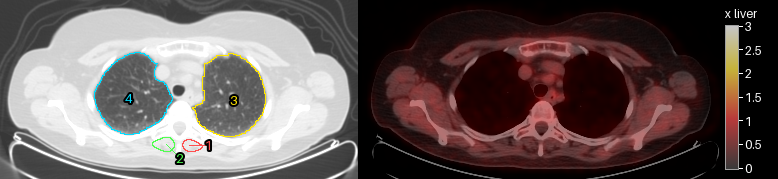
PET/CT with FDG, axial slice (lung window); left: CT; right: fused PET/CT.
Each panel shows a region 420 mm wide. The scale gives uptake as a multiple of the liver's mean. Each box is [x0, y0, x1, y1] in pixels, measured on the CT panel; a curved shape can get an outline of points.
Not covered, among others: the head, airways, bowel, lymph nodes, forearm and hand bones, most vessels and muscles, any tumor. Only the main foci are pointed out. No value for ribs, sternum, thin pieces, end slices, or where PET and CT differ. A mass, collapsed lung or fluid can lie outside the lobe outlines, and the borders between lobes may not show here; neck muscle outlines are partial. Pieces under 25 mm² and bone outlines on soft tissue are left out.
Thoracic level.
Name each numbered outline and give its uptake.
1: left deep back muscles
2: right deep back muscles, mean uptake 0.4 times the liver's
3: left upper lobe, mean uptake 0.2 times the liver's
4: right upper lobe, mean uptake 0.2 times the liver's
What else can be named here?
Left scapula: outline 298,104 308,105 309,108 294,118 277,148 272,147 271,140 245,146 249,139 256,135 269,135 284,127
Right scapula: outline 50,100 61,101 68,119 75,125 86,130 100,131 111,141 109,143 98,135 86,135 84,142 78,143 76,133 63,112 57,106 50,106 48,104
Sternum: [157, 40, 207, 55]
Vertebrae (parts of two levels): [169, 101, 191, 117] and outline 171,117 189,118 190,127 200,134 204,141 198,141 191,136 181,138 171,135 153,139 155,132 166,127 and [175, 137, 181, 155]
Right ribs: [102, 58, 113, 71] and [88, 94, 94, 110] and outline 166,116 168,121 151,135 131,140 116,139 100,126 120,135 133,136 150,129
Left ribs: [248, 57, 260, 71] and [263, 100, 270, 118] and outline 193,119 203,129 223,138 245,138 237,144 225,144 206,138 194,128